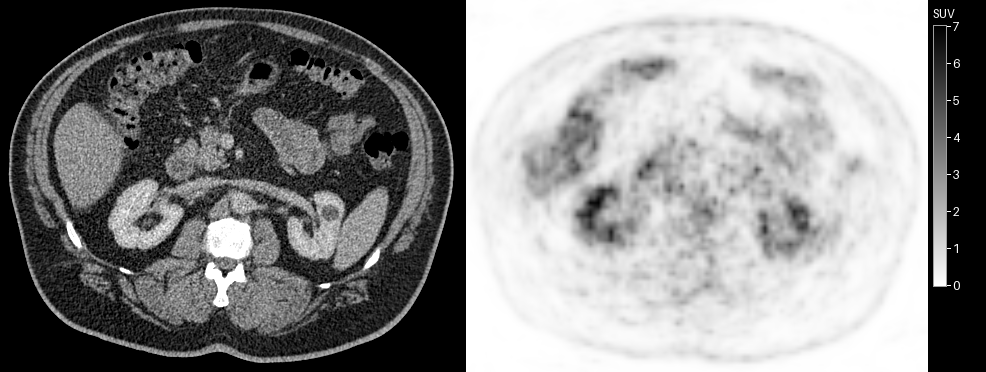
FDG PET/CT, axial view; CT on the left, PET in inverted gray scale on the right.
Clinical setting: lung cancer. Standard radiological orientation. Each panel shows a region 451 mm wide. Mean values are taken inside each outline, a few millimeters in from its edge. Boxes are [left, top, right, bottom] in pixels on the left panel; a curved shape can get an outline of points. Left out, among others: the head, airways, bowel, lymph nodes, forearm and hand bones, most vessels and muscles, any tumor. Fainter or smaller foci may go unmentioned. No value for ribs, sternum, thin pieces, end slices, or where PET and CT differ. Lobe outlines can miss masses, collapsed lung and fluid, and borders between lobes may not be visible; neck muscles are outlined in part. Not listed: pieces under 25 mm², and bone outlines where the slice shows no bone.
Abdomen.
[{"structure": "left kidney", "location": "[287, 191, 343, 259]", "uptake": "SUVmean 3.4"}, {"structure": "right kidney", "location": "[109, 179, 183, 248]", "uptake": "SUVmean 4.0"}, {"structure": "liver", "location": "[53, 103, 122, 207]", "uptake": "SUVmean 1.9 away from the foci"}, {"structure": "pancreas", "location": "[192, 126, 225, 170]", "uptake": "SUVmean 2.1"}, {"structure": "spleen", "location": "[335, 188, 386, 268]"}, {"structure": "stomach", "location": "[237, 59, 279, 94]", "uptake": "SUVmean 0.2"}, {"structure": "aorta", "location": "[230, 192, 254, 213]", "uptake": "SUVmean 2.6"}, {"structure": "inferior vena cava", "location": "[197, 177, 222, 187]"}, {"structure": "left deep back muscles", "location": "[230, 279, 305, 330]", "uptake": "SUVmean 0.8"}, {"structure": "right deep back muscles", "location": "[140, 272, 214, 321]", "uptake": "SUVmean 0.8"}, {"structure": "left psoas", "location": "[252, 220, 277, 264]", "uptake": "SUVmean 1.1"}, {"structure": "right psoas", "location": "[175, 219, 203, 258]", "uptake": "SUVmean 1.2"}, {"structure": "vertebrae (parts of two levels)", "location": "[207, 219, 249, 258] and [204, 262, 212, 276] and [237, 263, 245, 281] and [210, 269, 240, 305]"}, {"structure": "right ribs", "location": "[67, 220, 80, 245] and [120, 268, 129, 273]"}, {"structure": "left ribs", "location": "[366, 248, 379, 267] and [321, 283, 329, 287]"}]
Increased uptake in or close to the left kidney lies at [295, 214, 299, 222], [296, 224, 301, 234] and [322, 202, 341, 232]; brightest of these: peak SUV 5.9 in this picture. On PET there is increased uptake at [111, 187, 150, 231] and [136, 225, 149, 241], in or next to the right kidney (brightest of these: peak SUV 6.9 in this picture).
Focal uptake in the liver, at [105, 158, 113, 173]: peak SUV 4.9 in this picture. A focus of increased uptake lies at the edge of the liver, at [108, 134, 120, 143]; peak SUV 4.6 in this picture.
There is increased uptake outside the named organs at [179, 160, 187, 170] and [180, 63, 196, 67] (brightest of these: peak SUV 5.9 in this picture). Uptake is also increased at [103, 109, 125, 124] (peak SUV 5.6 in this picture).